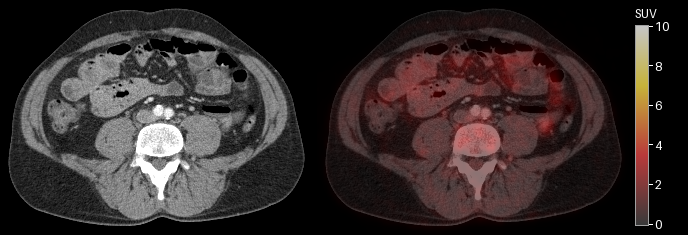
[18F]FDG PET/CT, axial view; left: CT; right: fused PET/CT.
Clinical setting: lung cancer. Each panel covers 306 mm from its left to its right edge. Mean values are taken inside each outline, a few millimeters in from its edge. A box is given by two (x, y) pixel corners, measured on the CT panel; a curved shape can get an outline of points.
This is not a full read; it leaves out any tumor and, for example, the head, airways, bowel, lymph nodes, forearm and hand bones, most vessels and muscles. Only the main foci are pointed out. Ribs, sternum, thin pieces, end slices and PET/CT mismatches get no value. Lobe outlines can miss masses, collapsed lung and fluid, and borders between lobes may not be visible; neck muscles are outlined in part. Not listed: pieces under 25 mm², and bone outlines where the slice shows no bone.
The slice passes through the abdomen.
The left common iliac artery is at (164, 108)-(174, 118). Right common iliac artery at (152, 105)-(163, 116). Left deep back muscles (167, 168)-(223, 213): SUVmean 0.7. Right deep back muscles (99, 169)-(154, 215): SUVmean 0.7. Left psoas, (183, 116)-(218, 155), SUVmean 1.0. Right psoas (96, 119)-(134, 158): SUVmean 0.9. Vertebra, (136, 123)-(182, 156) and outline (135, 159) (149, 163) (156, 171) (162, 171) (169, 163) (177, 162) (175, 170) (169, 174) (163, 185) (162, 198) (158, 196) (159, 186) (152, 181) (149, 174) (143, 171) (140, 165) (132, 165), SUVmean 1.9.